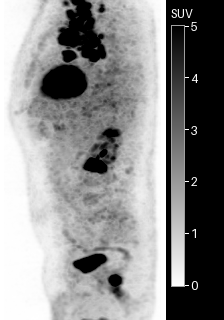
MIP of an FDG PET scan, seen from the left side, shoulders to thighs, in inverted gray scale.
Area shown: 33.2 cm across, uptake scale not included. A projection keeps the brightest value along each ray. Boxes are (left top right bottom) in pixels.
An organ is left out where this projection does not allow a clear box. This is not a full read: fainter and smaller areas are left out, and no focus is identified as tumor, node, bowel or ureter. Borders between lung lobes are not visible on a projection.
Heart (36 55 101 104): peak over SUV 5, where the scale ends. The urinary bladder is at (67 247 108 273), peak over SUV 5, where the scale ends. Kidney region (83 115 124 177): peak over SUV 5, where the scale ends.
An area of increased uptake lies at the level of the chest, covering (55 0 115 62); peak over SUV 5, where the scale ends. There is a focus of increased uptake at the level of the abdomen (peak over SUV 5, where the scale ends), at (82 157 107 174). A focus of increased uptake lies at the level of the pelvis, at (107 273 121 286); peak over SUV 5, where the scale ends. An area of increased uptake lies at the level of the chest, covering (91 64 116 94); peak SUV 4.3 in this picture.
Further areas of uptake project over the abdomen or pelvis at (112 286 120 296); peak SUV 4.9 in this picture.